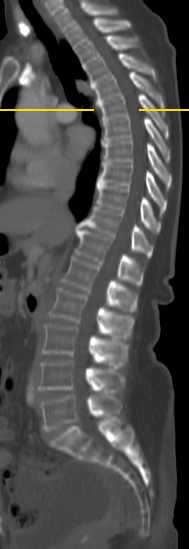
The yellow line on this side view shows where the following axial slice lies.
The slice is at T6.
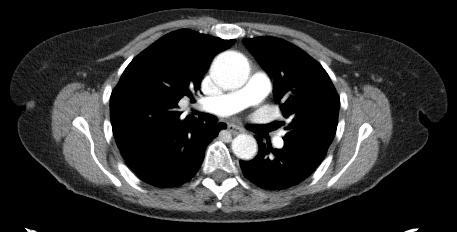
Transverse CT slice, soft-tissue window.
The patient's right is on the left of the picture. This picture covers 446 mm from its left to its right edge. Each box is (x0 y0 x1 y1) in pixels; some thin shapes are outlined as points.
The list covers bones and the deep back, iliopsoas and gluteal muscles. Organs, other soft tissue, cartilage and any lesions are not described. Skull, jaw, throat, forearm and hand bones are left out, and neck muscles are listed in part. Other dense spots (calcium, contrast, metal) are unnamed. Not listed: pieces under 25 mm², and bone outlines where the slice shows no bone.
On this slice:
- T6 vertebra: (204 142 234 172) and (203 181 236 198)
- Part of T7: (223 179 234 183)
- Left 3rd rib: (321 62 336 80)
- Left 4th rib: (340 93 346 109)
- Left 5th rib: (337 121 343 140)
- Left 6th rib: (311 156 331 184)
- Left 7th rib: (236 171 248 187)
- Right 3rd rib: (118 58 131 75)
- Right 4th rib: (103 87 111 103)
- Right 5th rib: (104 121 111 141)
- Right 6th rib: (120 164 143 190)
- Sternum: (215 24 241 38)
- Left scapula: outline 365,123 371,127 371,131 360,142 353,160 331,184 328,184 354,155 359,129
- Right scapula: outline 77,117 81,117 87,123 95,157 119,181 120,185 114,183 93,158 88,137 73,123
- Left deep back muscles: (224 190 254 207)
- Right deep back muscles: (184 188 214 204)